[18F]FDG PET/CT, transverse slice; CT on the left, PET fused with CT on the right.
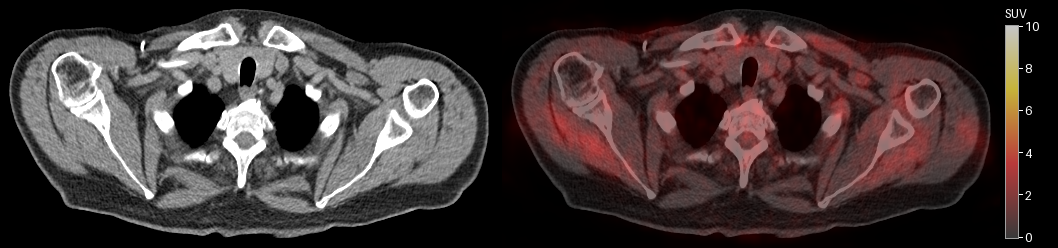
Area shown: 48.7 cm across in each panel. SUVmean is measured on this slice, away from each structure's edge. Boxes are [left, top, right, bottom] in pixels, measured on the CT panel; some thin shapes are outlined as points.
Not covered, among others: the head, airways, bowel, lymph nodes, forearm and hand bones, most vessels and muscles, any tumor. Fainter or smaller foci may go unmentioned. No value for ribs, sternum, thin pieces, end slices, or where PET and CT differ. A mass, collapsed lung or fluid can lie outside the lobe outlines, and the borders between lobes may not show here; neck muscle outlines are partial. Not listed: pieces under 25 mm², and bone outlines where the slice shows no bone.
Level of the thoracic inlet.
Left upper lobe, [274, 88, 316, 148], SUVmean 0.4. The right upper lobe is at [175, 88, 222, 144], SUVmean 0.6. Left thyroid lobe, [246, 47, 274, 78], SUVmean 1.6. The right thyroid lobe is at [220, 47, 245, 82], SUVmean 1.2. Left deep back muscles, [251, 154, 279, 187], SUVmean 0.7. Right deep back muscles [204, 151, 236, 184]: SUVmean 0.8. Left clavicle [265, 27, 305, 52]: SUVmean 1.3. Right clavicle, [177, 24, 236, 51], SUVmean 1.3. Left humerus, [400, 79, 438, 124], SUVmean 0.9. The right humerus is at [52, 52, 101, 107], SUVmean 0.8. Left scapula, outline 391,110 411,127 410,135 383,150 362,175 331,196 323,206 318,206 318,201 366,167, SUVmean 1.2. Right scapula, outline 99,90 111,110 109,132 112,143 135,177 152,193 150,197 129,174 95,125 71,110 90,101, SUVmean 1.2. The vertebrae (parts of three levels) are at [229, 100, 263, 116] and [223, 117, 265, 187] and [206, 152, 216, 162], SUVmean 1.7. Right ribs: [178, 82, 191, 96] and [155, 112, 173, 131] and [217, 112, 228, 129] and [192, 154, 204, 159]. Left ribs: [306, 86, 320, 101] and [320, 114, 337, 136] and [263, 117, 272, 128].